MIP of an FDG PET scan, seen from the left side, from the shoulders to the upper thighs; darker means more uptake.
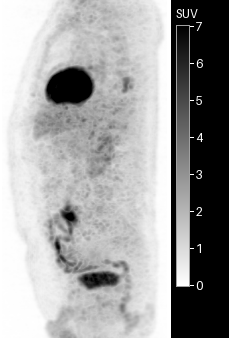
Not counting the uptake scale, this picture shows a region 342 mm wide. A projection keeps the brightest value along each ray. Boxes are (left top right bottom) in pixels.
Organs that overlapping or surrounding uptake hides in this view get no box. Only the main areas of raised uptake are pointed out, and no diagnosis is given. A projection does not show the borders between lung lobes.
Heart, (40 61 105 110), peak over SUV 7, where the scale ends. Urinary bladder, (74 268 123 291), peak over SUV 7, where the scale ends. Kidney region, (80 125 117 182), peak SUV 4.3 in this picture.
A focus of increased uptake lies at the level of the chest, at (121 77 130 92); peak SUV 4.5 in this picture.
Further areas of uptake project over the abdomen or pelvis at (60 205 77 234), (54 240 60 255) and (59 253 73 266); highest among them: peak over SUV 7, where the scale ends.